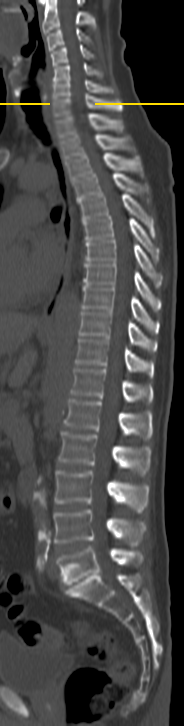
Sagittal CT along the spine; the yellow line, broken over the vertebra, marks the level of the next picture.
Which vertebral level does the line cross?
The line crosses the C7 vertebral body.
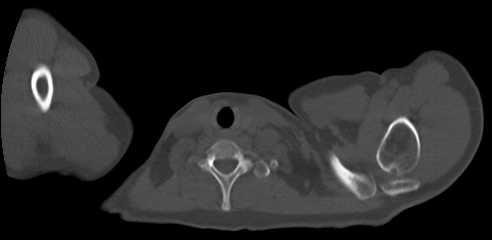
Axial CT, bone window.
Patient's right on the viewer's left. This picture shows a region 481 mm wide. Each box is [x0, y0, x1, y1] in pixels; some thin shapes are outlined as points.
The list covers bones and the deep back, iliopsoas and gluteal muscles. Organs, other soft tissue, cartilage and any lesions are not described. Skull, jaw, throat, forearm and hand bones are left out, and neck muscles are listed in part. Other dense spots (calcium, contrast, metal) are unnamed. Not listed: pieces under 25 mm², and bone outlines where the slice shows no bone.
Anatomy:
C7 vertebra: outline 221,140 233,141 244,152 256,154 254,157 250,153 242,154 243,159 248,158 253,165 238,174 231,184 228,210 221,207 223,189 217,178 196,162 189,162 189,158 196,157
Part of T1: [254, 160, 268, 176]
Left 1st rib: [270, 160, 277, 167]
Left clavicle: [329, 153, 375, 199]
Left humerus: [376, 115, 420, 176]
Right humerus: [31, 63, 53, 113]
Left scapula: [381, 175, 418, 196]
Left deep back muscles: [232, 178, 263, 207]
Right deep back muscles: [183, 174, 216, 204]